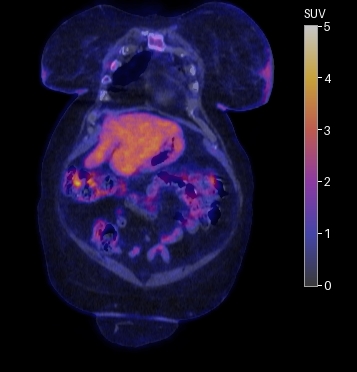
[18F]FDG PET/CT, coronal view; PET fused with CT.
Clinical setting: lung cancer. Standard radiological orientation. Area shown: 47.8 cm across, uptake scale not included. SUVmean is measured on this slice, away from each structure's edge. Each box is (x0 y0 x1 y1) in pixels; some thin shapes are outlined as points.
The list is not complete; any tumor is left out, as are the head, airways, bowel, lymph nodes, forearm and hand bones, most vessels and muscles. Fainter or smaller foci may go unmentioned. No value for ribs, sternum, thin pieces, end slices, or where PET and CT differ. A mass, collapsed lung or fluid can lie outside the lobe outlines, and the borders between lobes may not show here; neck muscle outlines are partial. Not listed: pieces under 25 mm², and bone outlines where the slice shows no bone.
The plane lies in the front part of the trunk.
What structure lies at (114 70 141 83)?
Right middle lobe.
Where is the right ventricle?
At (159 97 167 101).
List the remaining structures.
Right upper lobe: (114 53 149 74)
Right ribs: (110 61 117 69) and (101 75 109 83)
Stomach: (139 135 183 173); SUVmean 1.9
Sternum: (147 33 164 50)
Liver: (84 112 181 176); SUVmean 2.8